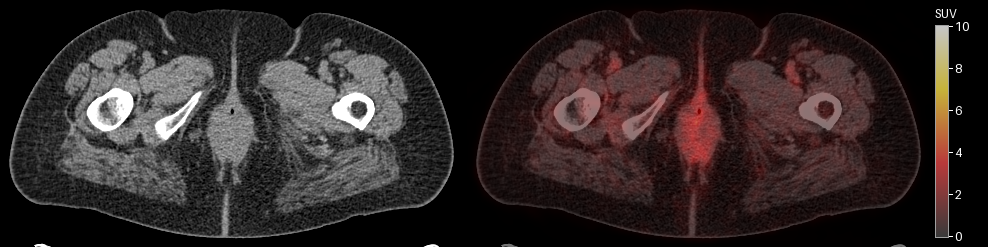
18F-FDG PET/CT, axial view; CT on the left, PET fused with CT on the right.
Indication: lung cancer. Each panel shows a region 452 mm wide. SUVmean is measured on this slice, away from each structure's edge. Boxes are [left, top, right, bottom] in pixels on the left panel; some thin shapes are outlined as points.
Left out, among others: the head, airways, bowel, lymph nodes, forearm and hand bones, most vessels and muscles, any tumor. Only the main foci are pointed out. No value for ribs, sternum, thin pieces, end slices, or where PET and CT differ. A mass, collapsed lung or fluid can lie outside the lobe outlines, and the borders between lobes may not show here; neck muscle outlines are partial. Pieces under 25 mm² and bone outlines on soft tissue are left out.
Pelvic level.
Structures:
- Left gluteus maximus: [282, 147, 392, 207]; mean SUV 0.6
- Right gluteus maximus: [66, 139, 182, 201]; mean SUV 0.6
- Right iliopsoas muscle: [119, 74, 135, 89]
- Right ischiopubic ramus and ischium: outline 199,91 198,101 184,121 167,138 159,136 157,122 176,113; mean SUV 1.1
- Left femur: [332, 92, 374, 129]; mean SUV 0.9
- Right femur: [86, 88, 132, 131]; mean SUV 1.0